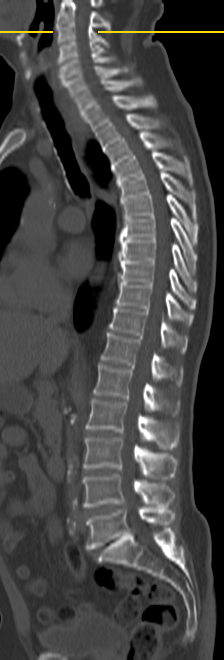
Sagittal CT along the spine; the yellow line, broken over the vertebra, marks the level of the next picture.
The line crosses the C3 vertebral body.
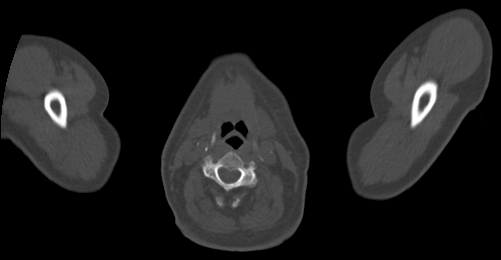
Axial CT, bone window.
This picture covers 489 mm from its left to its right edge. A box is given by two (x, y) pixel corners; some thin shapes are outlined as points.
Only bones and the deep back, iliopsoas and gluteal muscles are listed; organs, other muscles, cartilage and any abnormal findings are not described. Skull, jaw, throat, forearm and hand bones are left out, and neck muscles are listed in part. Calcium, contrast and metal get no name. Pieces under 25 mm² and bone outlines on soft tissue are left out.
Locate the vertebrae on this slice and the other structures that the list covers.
Part of C2 at (232, 198)-(239, 206) and (217, 198)-(222, 204). The C3 vertebra is at (203, 152)-(257, 189). Left humerus: (411, 77)-(437, 127). The right humerus is at (44, 87)-(67, 128).